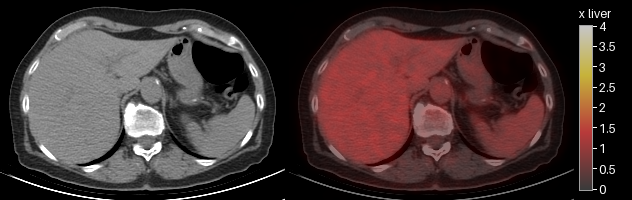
18F-FDG PET/CT, axial view; left: CT; right: fused PET/CT.
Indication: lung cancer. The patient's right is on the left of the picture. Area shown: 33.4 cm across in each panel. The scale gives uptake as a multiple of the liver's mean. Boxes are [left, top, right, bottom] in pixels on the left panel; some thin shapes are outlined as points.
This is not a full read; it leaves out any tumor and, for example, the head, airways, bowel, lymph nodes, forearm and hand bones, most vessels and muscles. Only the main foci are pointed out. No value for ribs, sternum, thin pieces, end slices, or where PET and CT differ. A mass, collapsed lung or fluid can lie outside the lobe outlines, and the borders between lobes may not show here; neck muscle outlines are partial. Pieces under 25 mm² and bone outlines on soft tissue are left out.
Abdominal level.
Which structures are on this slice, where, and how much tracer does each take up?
Left adrenal gland at [171, 98, 175, 106]. The liver is at [30, 30, 179, 163], here 1.0 times the whole liver's mean. Right lower lobe at [94, 134, 122, 161]. The spleen is at [186, 94, 254, 156], mean uptake 0.8 times the liver's. The stomach is at [167, 38, 203, 102], mean uptake 0.6 times the liver's. Aorta [141, 78, 161, 102]: mean uptake 0.8 times the liver's. Left deep back muscles, [152, 152, 195, 177], mean uptake 0.3 times the liver's. Right deep back muscles [98, 157, 143, 179]: mean uptake 0.3 times the liver's. Vertebrae (parts of two levels): [127, 108, 163, 132] and [129, 131, 156, 136] and [134, 146, 160, 160]. The right ribs are at [29, 61, 37, 73] and [23, 96, 27, 112] and [40, 145, 54, 159] and [82, 165, 99, 171]. Left ribs at [232, 39, 242, 47] and [249, 64, 257, 76] and [257, 94, 263, 108] and [242, 131, 251, 145] and [196, 160, 214, 165].